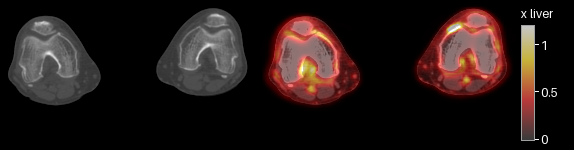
[18F]FDG PET/CT, transverse slice (bone window); left: CT; right: fused PET/CT.
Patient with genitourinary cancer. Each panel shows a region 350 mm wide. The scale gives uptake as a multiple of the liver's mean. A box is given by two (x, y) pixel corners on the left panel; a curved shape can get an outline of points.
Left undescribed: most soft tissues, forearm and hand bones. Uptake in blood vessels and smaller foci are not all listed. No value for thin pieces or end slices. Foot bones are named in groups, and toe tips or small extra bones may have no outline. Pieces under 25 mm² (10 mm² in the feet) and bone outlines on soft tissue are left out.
Level of the knees.
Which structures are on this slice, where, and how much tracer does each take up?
[{"structure": "left femur", "location": "(179, 26)-(237, 75)", "uptake": "mean uptake 0.1 times the liver's away from the focus"}, {"structure": "right femur", "location": "(19, 32)-(78, 85)", "uptake": "mean uptake 0.1 times the liver's outside the focus"}, {"structure": "left patella", "location": "(205, 13)-(227, 27)", "uptake": "mean uptake 0.2 times the liver's"}, {"structure": "right patella", "location": "(31, 20)-(55, 35)", "uptake": "mean uptake 0.2 times the liver's"}]
There is a focus of increased uptake at the edge of the left femur (peak above 1.2 times the liver's mean, the top of the scale), at (187, 23)-(201, 32). Focal uptake at the edge of the right femur, at (40, 62)-(47, 74): peak above 1.2 times the liver's mean, the top of the scale. A focus of increased uptake lies in the right knee region, next to the right femur, at (49, 66)-(54, 75); peak uptake 1.1 times the liver's mean. A blood vessel, other physiologic uptake, inflammation or a lesion can look like this.